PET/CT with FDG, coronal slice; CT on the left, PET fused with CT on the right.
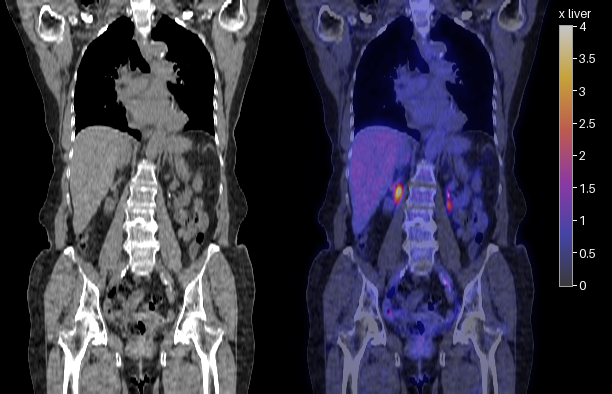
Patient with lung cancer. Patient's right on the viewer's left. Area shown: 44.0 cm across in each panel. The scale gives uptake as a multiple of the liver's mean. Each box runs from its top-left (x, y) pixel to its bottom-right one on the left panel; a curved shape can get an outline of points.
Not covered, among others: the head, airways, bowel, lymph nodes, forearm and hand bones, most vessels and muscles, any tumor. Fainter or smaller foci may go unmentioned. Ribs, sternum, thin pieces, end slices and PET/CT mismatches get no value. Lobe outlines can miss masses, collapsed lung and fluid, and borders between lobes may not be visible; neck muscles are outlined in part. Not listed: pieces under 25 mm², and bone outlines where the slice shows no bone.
The plane lies in the middle of the trunk.
Anatomy and uptake:
- Left adrenal: (163, 153) to (169, 165)
- Left kidney: (174, 188) to (191, 205)
- Right kidney: (106, 197) to (114, 212)
- Liver: (70, 125) to (127, 234); here 1.0 times the whole liver's mean
- Lower lobe of the left lung: (186, 113) to (213, 133); about 0.2 x liver
- Lower lobe of the right lung: (76, 116) to (126, 133) and (130, 131) to (139, 137)
- Middle lobe of the right lung: (75, 97) to (124, 121); about 0.2 x liver
- Upper lobe of the left lung: (153, 16) to (213, 115); about 0.2 x liver
- Upper lobe of the right lung: (75, 19) to (131, 99); about 0.2 x liver
- Pancreas: (175, 156) to (189, 177)
- Stomach with its contents: (166, 134) to (192, 152); about 0.7 x liver
- Heart muscle: (165, 109) to (186, 130)
- Left atrium: (129, 88) to (170, 124); about 0.7 x liver
- Left ventricle: (166, 113) to (177, 124)
- Aorta: (146, 131) to (165, 158) and (149, 41) to (166, 55); about 0.7 x liver
- Left iliac vein: outline (155, 263) (161, 263) (168, 274) (171, 275) (173, 281) (173, 293) (171, 293) (169, 285) (166, 284) (165, 278) (161, 272) (157, 271) (155, 268)
- Right iliac vein: (110, 263) to (124, 284)
- IVC: (117, 138) to (131, 168) and (130, 125) to (138, 127)
- Pulmonary artery: (122, 78) to (146, 96) and (153, 63) to (168, 74); about 0.7 x liver
- Left gluteus medius: (208, 253) to (235, 324); about 0.3 x liver
- Right gluteus medius: (44, 256) to (74, 334); about 0.3 x liver
- Left gluteus minimus: (202, 278) to (218, 324)
- Right gluteus minimus: outline (76, 278) (80, 278) (81, 281) (77, 309) (72, 321) (66, 327) (60, 327) (69, 309)
- Left iliopsoas muscle: outline (158, 191) (160, 191) (172, 234) (179, 250) (179, 271) (181, 274) (186, 271) (191, 263) (198, 260) (199, 256) (202, 256) (201, 268) (186, 287) (181, 284) (180, 275) (172, 271) (163, 259) (159, 234) (160, 225) (157, 218) (158, 203) (156, 200); about 0.3 x liver
- Right iliopsoas muscle: outline (122, 194) (124, 194) (124, 199) (122, 203) (121, 252) (115, 268) (105, 278) (105, 284) (102, 287) (96, 287) (85, 274) (80, 260) (83, 260) (88, 266) (92, 266) (93, 269) (100, 268) (100, 250) (109, 234) (109, 228) (118, 203) (122, 199); about 0.3 x liver
- Left iliac bone and acetabulum: outline (210, 244) (215, 244) (218, 249) (217, 252) (212, 253) (212, 259) (209, 260) (201, 275) (201, 299) (205, 318) (200, 318) (199, 321) (198, 318) (187, 321) (183, 328) (187, 335) (186, 343) (181, 343) (180, 340) (175, 343) (175, 331) (183, 309) (186, 288) (202, 271); about 0.4 x liver
- Left ischiopubic ramus: (161, 353) to (165, 365)
- Right iliac bone and acetabulum: outline (66, 247) (72, 247) (84, 274) (91, 281) (91, 284) (97, 288) (98, 309) (105, 328) (106, 343) (98, 343) (96, 340) (98, 331) (92, 321) (78, 321) (76, 318) (81, 294) (83, 293) (84, 278) (71, 256) (66, 255) (64, 252); about 0.4 x liver
- Right ischiopubic ramus and ischium: (116, 353) to (120, 365)
- Sacrum: (137, 272) to (146, 274)
- Left clavicle: (183, 13) to (191, 18)
- Right clavicle: (82, 16) to (91, 21)
- Left femur: (183, 316) to (222, 393); about 0.2 x liver
- Right femur: (59, 316) to (99, 393); about 0.3 x liver
- Left humerus: (219, 0) to (243, 30); about 0.1 x liver
- Right humerus: (38, 6) to (64, 40); about 0.2 x liver
- Right scapula: (69, 16) to (75, 24)
- Vertebrae (parts of 10 levels): (130, 0) to (149, 5) and (132, 6) to (150, 18) and (135, 19) to (149, 27) and (137, 28) to (149, 37) and (142, 163) to (150, 165) and (132, 166) to (156, 183) and (128, 184) to (156, 205) and (125, 206) to (156, 227) and (125, 228) to (157, 246) and (125, 247) to (157, 265); about 0.7 x liver
- Right ribs: (127, 9) to (130, 12) and (98, 25) to (106, 37) and (82, 47) to (86, 55) and (75, 72) to (76, 80) and (72, 91) to (74, 96) and (71, 106) to (73, 112) and (71, 119) to (74, 127) and (71, 131) to (74, 143) and (70, 150) to (72, 155) and (67, 169) to (69, 177) and (67, 194) to (68, 202)
- Left ribs: (175, 19) to (185, 27) and (199, 34) to (204, 43) and (210, 53) to (213, 62) and (214, 72) to (217, 80) and (214, 88) to (217, 96) and (213, 100) to (216, 108) and (213, 116) to (216, 124) and (215, 134) to (218, 143) and (219, 153) to (222, 165) and (220, 184) to (222, 193)
On PET there is increased uptake at (169, 203) to (171, 209), in or next to the left kidney (up to 2.3 x liver).
Further areas of uptake in the abdomen or pelvis: (115, 184) to (123, 202); peak above the display maximum of 4 x liver.